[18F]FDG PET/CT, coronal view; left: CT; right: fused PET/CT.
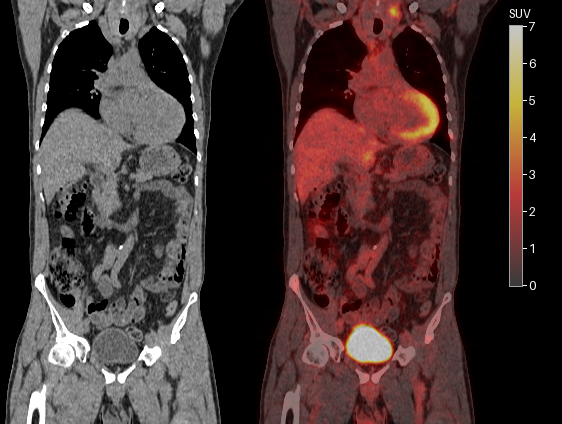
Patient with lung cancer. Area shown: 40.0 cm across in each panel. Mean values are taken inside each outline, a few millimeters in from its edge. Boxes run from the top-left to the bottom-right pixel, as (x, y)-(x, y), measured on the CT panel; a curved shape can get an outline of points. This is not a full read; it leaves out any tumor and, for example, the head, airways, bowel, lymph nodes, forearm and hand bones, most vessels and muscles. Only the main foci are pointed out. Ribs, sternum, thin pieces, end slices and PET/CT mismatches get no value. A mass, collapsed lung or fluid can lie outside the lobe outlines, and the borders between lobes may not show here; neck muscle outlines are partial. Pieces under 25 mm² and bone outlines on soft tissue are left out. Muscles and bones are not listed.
The plane lies in the middle of the trunk.
| Structure | Location | Uptake |
|---|---|---|
| liver | (39, 109)-(135, 202) | SUVmean 2.2 |
| left lower lobe | (179, 139)-(195, 153) | - |
| right lower lobe | outline (62, 101) (82, 103) (89, 109) (97, 111) (98, 117) (90, 115) (88, 110) (80, 106) (67, 106) (49, 120) (41, 138) (48, 105) (61, 103) | - |
| right middle lobe | (46, 81)-(99, 110) | SUVmean 0.6, well below the liver |
| left upper lobe | (139, 28)-(193, 143) | SUVmean 0.4, well below the liver |
| right upper lobe | (50, 23)-(110, 83) | SUVmean 0.4, well below the liver |
| pancreas | (95, 178)-(118, 213) and (135, 169)-(152, 181) | SUVmean 1.4, below the liver |
| stomach | (139, 144)-(180, 175) | SUVmean 1.4, below the liver |
| myocardium | outline (151, 92) (169, 94) (178, 101) (183, 109) (185, 121) (182, 130) (176, 138) (168, 142) (146, 142) (133, 134) (133, 122) (142, 135) (148, 135) (149, 137) (171, 135) (177, 127) (177, 109) (167, 98) (146, 98) | SUVmean 3.5, above the liver |
| left atrium | (130, 98)-(143, 117) and (119, 96)-(122, 100) | - |
| right atrium | (100, 98)-(127, 130) | SUVmean 1.6, below the liver |
| left ventricle | (134, 98)-(177, 136) | SUVmean 2.4, similar to the liver |
| aorta | (121, 54)-(140, 68) and (120, 235)-(133, 254) | SUVmean 1.6, below the liver |
| left iliac or femoral artery | (111, 253)-(126, 286) and (150, 328)-(152, 333) | SUVmean 1.7, below the liver |
| right iliac or femoral artery | (93, 263)-(105, 279) and (113, 251)-(120, 256) and (83, 317)-(88, 322) | - |
| left iliac or femoral vein | (144, 332)-(152, 346) | - |
| right iliac or femoral vein | (83, 323)-(88, 333) and (105, 263)-(108, 267) | - |
| inferior vena cava | (105, 244)-(114, 256) and (108, 129)-(121, 138) | - |
| portal and splenic vein | outline (97, 161) (102, 163) (105, 167) (108, 167) (115, 174) (117, 179) (111, 179) (106, 173) (98, 170) (95, 166) and (130, 173)-(135, 179) | - |
| pulmonary artery | (115, 69)-(143, 83) | SUVmean 1.6, below the liver |
Focal uptake in the lower neck or upper chest, left of the midline, at (134, 6)-(144, 16): peak SUV 5.2 in this picture. Focal uptake in the chest, near the midline, at (116, 45)-(119, 48): peak SUV 3.3 in this picture. A focus of increased uptake lies in the chest, near the midline, next to the aorta, at (116, 56)-(118, 59); peak SUV 3.0 in this picture.
Further areas of uptake in the abdomen or pelvis: (91, 325)-(137, 361); peak above SUV 7, the top of the scale.